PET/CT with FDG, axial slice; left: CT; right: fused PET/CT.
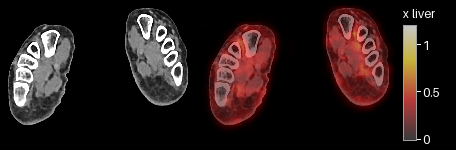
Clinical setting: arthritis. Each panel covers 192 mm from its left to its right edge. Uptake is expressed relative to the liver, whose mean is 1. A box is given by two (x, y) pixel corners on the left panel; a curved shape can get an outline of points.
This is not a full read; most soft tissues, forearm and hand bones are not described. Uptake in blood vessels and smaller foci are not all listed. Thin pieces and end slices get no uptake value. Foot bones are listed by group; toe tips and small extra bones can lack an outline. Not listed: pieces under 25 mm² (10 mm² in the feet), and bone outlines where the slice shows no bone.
The slice passes through the ankles or feet.
On this slice:
- Left metatarsal bones: outline (141, 13) (150, 14) (154, 26) (165, 26) (167, 35) (173, 40) (182, 63) (179, 85) (172, 78) (171, 68) (164, 64) (161, 45) (154, 31) (148, 39) (143, 36) (137, 19); mean uptake 0.2 times the liver's
- Right metatarsal bones: (14, 30)-(59, 105); mean uptake 0.2 times the liver's